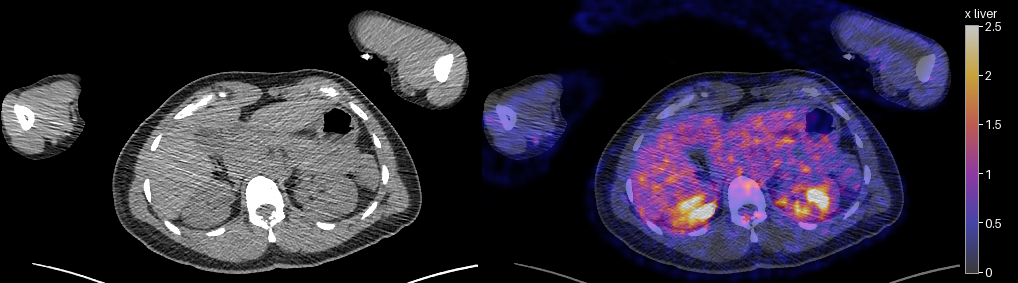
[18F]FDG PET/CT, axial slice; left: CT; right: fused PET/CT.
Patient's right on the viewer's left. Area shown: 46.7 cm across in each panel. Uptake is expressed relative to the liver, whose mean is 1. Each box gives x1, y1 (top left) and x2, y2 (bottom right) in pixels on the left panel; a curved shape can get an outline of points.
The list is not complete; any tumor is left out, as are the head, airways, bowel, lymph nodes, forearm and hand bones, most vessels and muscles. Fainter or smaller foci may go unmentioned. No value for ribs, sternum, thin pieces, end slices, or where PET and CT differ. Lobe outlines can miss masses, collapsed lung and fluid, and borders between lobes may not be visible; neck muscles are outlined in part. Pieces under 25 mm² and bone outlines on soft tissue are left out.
The slice passes through the abdomen.
| Structure | Location | Uptake |
|---|---|---|
| gallbladder | x1=195 y1=128 x2=221 y2=155 | about 0.9 x liver |
| left kidney | x1=293 y1=177 x2=357 y2=218 | about 1.9 x liver |
| right kidney | x1=183 y1=182 x2=232 y2=227 | about 2.1 x liver |
| liver | x1=150 y1=102 x2=241 y2=219 and x1=244 y1=99 x2=332 y2=132 | mean uptake on this slice 0.9 times the whole liver's mean |
| pancreas | x1=238 y1=131 x2=317 y2=170 | about 0.9 x liver |
| stomach with its contents | x1=313 y1=107 x2=358 y2=158 | about 0.7 x liver |
| aorta | x1=264 y1=159 x2=286 y2=176 | about 0.9 x liver |
| IVC | x1=227 y1=157 x2=252 y2=178 | about 0.8 x liver |
| left paraspinal muscles | x1=277 y1=218 x2=336 y2=250 | about 0.2 x liver |
| right paraspinal muscles | x1=198 y1=226 x2=265 y2=257 | about 0.2 x liver |
| left humerus | x1=434 y1=54 x2=452 y2=81 | about 0.2 x liver |
| right humerus | x1=14 y1=105 x2=34 y2=129 | about 0.5 x liver |
| vertebrae (parts of two levels) | x1=246 y1=177 x2=283 y2=222 and x1=271 y1=218 x2=282 y2=225 and x1=255 y1=221 x2=268 y2=228 and x1=269 y1=229 x2=274 y2=240 | about 0.9 x liver |
| right ribs | x1=175 y1=106 x2=191 y2=119 and x1=151 y1=135 x2=160 y2=150 and x1=144 y1=180 x2=150 y2=202 and x1=166 y1=221 x2=179 y2=234 and x1=208 y1=229 x2=223 y2=236 | - |
| left ribs | x1=351 y1=104 x2=367 y2=119 and x1=374 y1=135 x2=380 y2=146 and x1=383 y1=166 x2=388 y2=183 and x1=361 y1=203 x2=376 y2=219 and x1=317 y1=223 x2=333 y2=228 | - |
On PET there is increased uptake at x1=313 y1=202 x2=325 y2=213 and x1=325 y1=188 x2=346 y2=209, in or next to the left kidney (brightest of these: peak above the display maximum of 2.5 x liver). On PET there is increased uptake at x1=197 y1=196 x2=234 y2=222, in or next to the right kidney (peak above the display maximum of 2.5 x liver).